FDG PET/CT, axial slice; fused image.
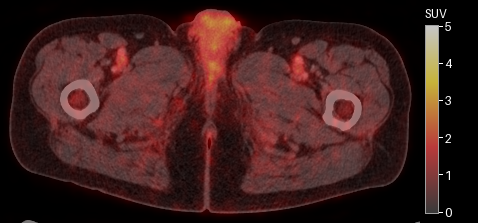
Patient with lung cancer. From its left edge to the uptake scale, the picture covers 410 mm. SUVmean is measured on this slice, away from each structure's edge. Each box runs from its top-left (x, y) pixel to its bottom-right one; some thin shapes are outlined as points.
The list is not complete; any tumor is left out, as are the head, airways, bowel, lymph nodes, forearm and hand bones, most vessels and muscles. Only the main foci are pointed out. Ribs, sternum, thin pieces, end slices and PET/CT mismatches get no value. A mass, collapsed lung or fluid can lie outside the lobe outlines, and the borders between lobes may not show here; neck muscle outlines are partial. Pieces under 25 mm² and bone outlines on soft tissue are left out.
Level of the upper thighs, below the pelvic bones.
[{"structure": "left gluteus maximus", "location": "(246, 142) to (365, 192)", "uptake": "SUVmean 0.6"}, {"structure": "right gluteus maximus", "location": "(55, 131) to (167, 185)", "uptake": "SUVmean 0.6"}, {"structure": "left femur", "location": "(322, 90) to (361, 130)", "uptake": "SUVmean 0.9"}, {"structure": "right femur", "location": "(60, 79) to (99, 118)", "uptake": "SUVmean 0.9"}]